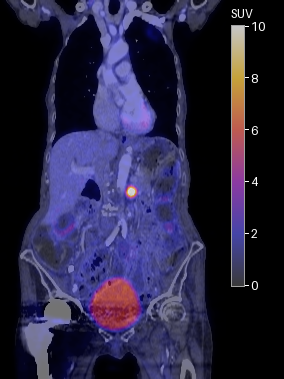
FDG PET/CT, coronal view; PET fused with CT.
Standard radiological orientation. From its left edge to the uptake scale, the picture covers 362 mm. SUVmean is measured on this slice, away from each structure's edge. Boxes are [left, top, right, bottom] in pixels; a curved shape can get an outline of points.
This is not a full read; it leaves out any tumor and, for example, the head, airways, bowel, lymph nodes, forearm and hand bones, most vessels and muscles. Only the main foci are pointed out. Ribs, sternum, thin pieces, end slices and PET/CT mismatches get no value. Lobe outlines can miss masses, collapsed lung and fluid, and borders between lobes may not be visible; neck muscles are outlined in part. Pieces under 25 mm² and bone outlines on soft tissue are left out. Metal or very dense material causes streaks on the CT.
The plane lies in the middle of the trunk.
| Structure | Location | Uptake |
|---|---|---|
| urinary bladder | [104, 315, 135, 327] | peak SUV 5.8 in this picture |
| liver | [43, 131, 117, 224] | SUVmean about 1.8 |
| left lower lobe | [147, 94, 176, 145] | SUVmean about 0.4, well below the liver |
| right lower lobe | [53, 109, 94, 143] | SUVmean about 0.4, well below the liver |
| right middle lobe | [55, 77, 96, 113] | SUVmean about 0.3, well below the liver |
| left upper lobe | [125, 17, 176, 112] | SUVmean about 0.3, well below the liver |
| right upper lobe | [56, 15, 101, 80] | SUVmean about 0.3, well below the liver |
| pancreas | [137, 171, 150, 192] | SUVmean about 1.3, below the liver |
| stomach | [137, 137, 173, 175] | SUVmean about 0.9, below the liver |
| left thyroid lobe | [119, 4, 122, 12] | - |
| right thyroid lobe | [104, 0, 108, 18] | - |
| myocardium | outline 140,101 145,101 152,107 154,123 148,132 132,134 123,128 120,118 122,116 125,123 131,128 143,128 149,119 149,114 | SUVmean about 2.0, similar to the liver |
| left atrium | [118, 83, 139, 113] | SUVmean about 1.6, similar to the liver |
| right atrium | [92, 90, 117, 128] | SUVmean about 1.4, below the liver |
| left ventricle | [123, 103, 148, 128] | SUVmean about 2.2, above the liver |
| aorta | [103, 41, 128, 83] and [117, 150, 131, 188] and [118, 99, 122, 102] | SUVmean about 1.6, similar to the liver |
| left common iliac artery | [122, 221, 126, 237] | - |
| right iliac artery | [104, 225, 117, 245] | - |
| right external iliac artery | [73, 283, 77, 290] | - |
| left external iliac or femoral vein | [151, 291, 155, 295] | - |
| right external iliac or femoral vein | [74, 291, 77, 295] | - |
| inferior vena cava | [95, 159, 108, 192] and [97, 131, 110, 138] | SUVmean about 1.5, below the liver |
| portal and splenic vein | [71, 167, 93, 175] and [136, 171, 141, 175] | SUVmean about 1.7, similar to the liver |
| pulmonary artery | [114, 60, 130, 76] | SUVmean about 1.5, below the liver |
| left gluteus medius | [195, 261, 201, 301] | SUVmean about 0.7 |
| right gluteus medius | [22, 274, 30, 299] | SUVmean about 0.7 |
| left gluteus minimus | [186, 261, 196, 305] | SUVmean about 0.9 |
| right gluteus minimus | [27, 263, 42, 301] | SUVmean about 0.6 |
| left iliopsoas | outline 145,250 150,251 161,276 168,274 184,254 184,251 187,251 183,262 178,266 168,288 164,292 159,292 157,288 155,278 146,262 and [172, 326, 181, 340] | SUVmean about 1.0 |
| right iliopsoas | [47, 270, 69, 294] | SUVmean about 1.2 |
| left ilium and acetabulum | outline 194,240 201,242 202,247 194,252 187,261 185,277 180,289 181,299 169,301 163,310 162,318 157,316 153,320 147,314 151,300 155,296 165,293 169,288 184,259 188,256 | SUVmean about 0.7 |
| left pubic bone | [120, 328, 133, 340] | - |
| right hip bone | outline 27,248 30,248 35,260 56,283 59,290 64,295 77,298 82,310 71,310 68,322 65,322 66,313 64,310 48,307 49,295 42,282 39,270 35,265 20,256 22,251 | SUVmean about 0.5 |
| right pubic bone | [98, 328, 110, 340] | - |
| left clavicle | [136, 2, 150, 14] | - |
| right clavicle | [76, 2, 83, 10] | - |
| left femur | [163, 302, 185, 322] and [180, 356, 194, 378] | SUVmean about 0.5 |
| right femur | [26, 298, 70, 378] | SUVmean about 0.5 |
| left humerus | [191, 0, 205, 8] | SUVmean about 0.4 |
| right humerus | [21, 0, 35, 8] | SUVmean about 0.4 |
| vertebrae (parts of two levels) | [103, 203, 117, 209] and [101, 210, 110, 215] | - |
| right ribs | [78, 17, 86, 25] and [65, 38, 68, 44] and [56, 58, 58, 65] and [52, 75, 55, 82] and [51, 94, 54, 100] and [52, 113, 55, 121] and [50, 131, 55, 142] and [45, 154, 48, 160] and [45, 173, 46, 181] | - |
| left ribs | [143, 17, 151, 23] and [163, 36, 165, 42] and [174, 56, 176, 63] and [176, 71, 179, 78] and [177, 88, 180, 97] and [176, 105, 179, 115] and [175, 124, 179, 134] and [179, 148, 183, 158] and [183, 174, 185, 181] | - |
Increased uptake in or close to the urinary bladder lies at [90, 291, 138, 329]; peak SUV 6.2 in this picture.
There is also increased uptake at [98, 278, 132, 292] and [125, 186, 136, 198] (highest among them: peak over SUV 10, where the scale ends).